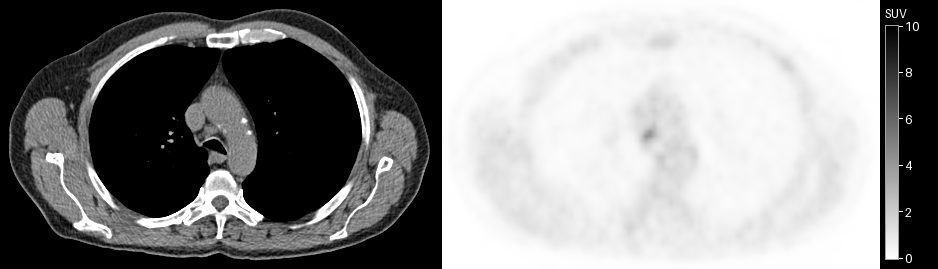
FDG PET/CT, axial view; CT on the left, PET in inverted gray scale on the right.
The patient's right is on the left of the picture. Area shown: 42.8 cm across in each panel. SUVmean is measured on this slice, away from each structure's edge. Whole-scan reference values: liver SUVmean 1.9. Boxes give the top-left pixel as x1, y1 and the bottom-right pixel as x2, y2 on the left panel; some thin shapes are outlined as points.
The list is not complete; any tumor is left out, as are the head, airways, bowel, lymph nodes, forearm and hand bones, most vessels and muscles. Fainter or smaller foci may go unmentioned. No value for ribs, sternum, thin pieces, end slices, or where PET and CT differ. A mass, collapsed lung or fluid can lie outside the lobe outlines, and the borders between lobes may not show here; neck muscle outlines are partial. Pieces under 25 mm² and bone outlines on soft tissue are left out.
Chest.
Left lower lobe x1=242 y1=174 x2=329 y2=219: SUVmean 0.3, well below the liver. Right lower lobe: outline 199,186 195,197 172,213 164,216 142,213. Left upper lobe x1=224 y1=40 x2=360 y2=197: SUVmean 0.3, well below the liver. Right upper lobe x1=90 y1=46 x2=218 y2=211: SUVmean 0.3, well below the liver. Aorta x1=202 y1=86 x2=256 y2=176: SUVmean 1.3, below the liver. Left deep back muscles x1=225 y1=220 x2=260 y2=242: SUVmean 0.8. The right deep back muscles are at x1=182 y1=218 x2=213 y2=239, SUVmean 1.0. Left scapula: outline 383,157 391,159 392,163 387,170 378,175 379,181 372,197 348,220 346,235 331,238 344,227 349,213 363,204 371,194 376,184 376,170. The right scapula is at outline 48,153 62,155 65,187 90,220 110,230 109,237 98,230 75,227 74,224 82,217 80,208 64,189 59,166 47,160, SUVmean 1.1. The sternum is at x1=206 y1=31 x2=237 y2=47. The vertebrae (parts of two levels) are at x1=208 y1=171 x2=235 y2=185 and outline 208,191 232,194 233,202 246,211 255,224 247,224 235,214 224,211 230,200 221,193 210,200 215,209 212,213 185,224 190,212 205,204 and x1=216 y1=215 x2=226 y2=237. Right ribs: outline 154,42 153,47 140,51 122,63 104,81 93,99 97,84 110,69 130,52 and x1=88 y1=166 x2=115 y2=207 and outline 201,189 202,201 180,222 156,227 140,224 139,220 142,218 161,218 179,211 191,203. Left ribs: outline 351,78 360,89 366,106 369,124 367,143 362,136 361,112 354,96 and outline 348,185 349,190 337,207 334,207 321,219 307,224 318,214 319,209 323,208 334,195 and x1=237 y1=190 x2=262 y2=221 and x1=290 y1=225 x2=303 y2=228.
Focal uptake in the chest, near the midline, at x1=201 y1=129 x2=212 y2=141: peak SUV 4.1 in this picture.